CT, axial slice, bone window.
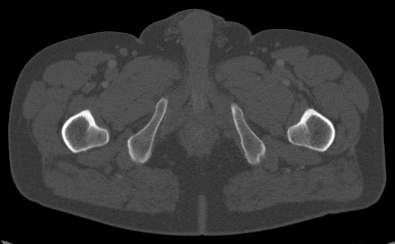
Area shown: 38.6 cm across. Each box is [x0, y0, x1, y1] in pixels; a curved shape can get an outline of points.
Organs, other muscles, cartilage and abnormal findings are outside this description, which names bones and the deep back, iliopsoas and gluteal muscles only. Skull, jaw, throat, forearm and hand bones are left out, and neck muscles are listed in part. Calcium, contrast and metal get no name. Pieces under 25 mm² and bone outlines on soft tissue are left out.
The slice passes through the pelvis.
Labeled structures:
Left inferior pubic (ischiopubic) ramus and ischium: [229, 103, 265, 163]
Right inferior pubic (ischiopubic) ramus and ischium: outline 162,97 167,97 167,108 153,137 150,156 145,162 134,162 126,141 149,122
Left femur: [287, 108, 335, 152]
Right femur: [61, 109, 108, 153]
Left gluteus maximus: [226, 164, 358, 210]
Right gluteus maximus: [46, 163, 176, 211]